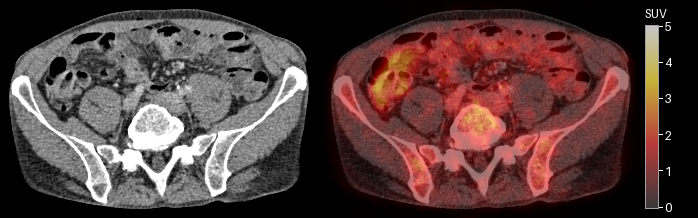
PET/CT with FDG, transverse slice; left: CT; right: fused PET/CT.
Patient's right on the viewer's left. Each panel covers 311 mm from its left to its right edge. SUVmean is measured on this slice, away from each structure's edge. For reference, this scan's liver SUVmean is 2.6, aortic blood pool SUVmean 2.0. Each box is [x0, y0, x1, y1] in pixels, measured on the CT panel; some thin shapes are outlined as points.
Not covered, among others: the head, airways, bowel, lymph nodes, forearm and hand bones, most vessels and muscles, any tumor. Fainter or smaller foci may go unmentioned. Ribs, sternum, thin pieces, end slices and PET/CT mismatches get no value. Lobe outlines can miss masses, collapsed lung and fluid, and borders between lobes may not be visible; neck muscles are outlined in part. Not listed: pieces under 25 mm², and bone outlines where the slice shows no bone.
Pelvis.
| Structure | Location | Uptake |
|---|---|---|
| left iliac artery | [180, 85, 190, 93] | - |
| right iliac artery | [135, 85, 143, 95] | - |
| left iliac vein | [149, 91, 186, 113] | SUVmean 1.6, below the liver |
| right iliac vein | [123, 93, 137, 112] | - |
| left deep back muscles | [167, 170, 203, 201] | SUVmean 0.7 |
| right deep back muscles | [112, 173, 154, 204] | SUVmean 0.7 |
| left gluteus maximus | [234, 168, 259, 186] | - |
| right gluteus maximus | [63, 182, 83, 195] | - |
| left gluteus medius | outline 295,94 300,96 299,113 290,132 270,153 250,166 235,169 231,160 237,146 | SUVmean 0.6 |
| right gluteus medius | outline 14,102 73,151 85,168 83,178 64,172 34,149 18,124 12,107 | SUVmean 0.6 |
| left iliopsoas | [187, 74, 279, 129] | SUVmean 0.7 |
| right iliopsoas | [37, 88, 119, 139] | SUVmean 0.7 |
| left ilium | outline 292,65 305,74 305,87 298,89 237,139 226,157 225,166 230,175 226,177 225,189 212,195 204,179 204,168 218,133 239,130 259,119 274,102 284,73 | SUVmean 1.8 |
| right ilium | outline 20,74 28,77 34,101 50,123 69,136 93,143 110,179 105,202 97,201 87,187 89,174 80,154 62,136 43,124 12,92 12,82 | SUVmean 1.6 |
| sacrum | outline 211,133 216,136 200,155 192,155 190,161 180,156 174,162 163,192 136,162 126,166 120,159 109,162 97,150 97,146 111,145 122,154 129,147 127,143 131,146 134,140 162,142 174,139 165,149 137,150 146,166 159,174 171,161 174,148 191,146 195,137 | SUVmean 1.5 |
| vertebra | [127, 105, 182, 141] and [127, 165, 136, 170] | SUVmean 2.2 |